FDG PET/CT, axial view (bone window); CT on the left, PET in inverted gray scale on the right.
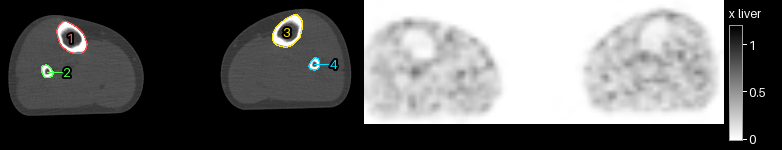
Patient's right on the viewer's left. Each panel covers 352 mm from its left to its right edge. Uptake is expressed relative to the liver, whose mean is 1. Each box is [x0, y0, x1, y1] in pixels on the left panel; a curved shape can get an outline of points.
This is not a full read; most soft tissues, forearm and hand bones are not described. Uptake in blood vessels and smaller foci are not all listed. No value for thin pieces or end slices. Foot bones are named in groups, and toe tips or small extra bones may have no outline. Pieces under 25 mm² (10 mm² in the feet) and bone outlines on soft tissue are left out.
Lower legs.
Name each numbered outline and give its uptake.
1: right tibia, mean uptake 0.2 times the liver's
2: right fibula
3: left tibia, mean uptake 0.1 times the liver's
4: left fibula